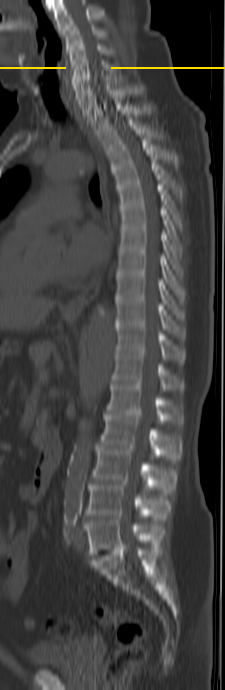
The yellow line on this side view shows where the following axial slice lies.
The line runs through the body of C5.
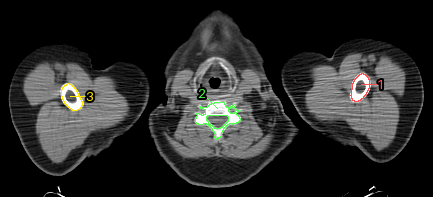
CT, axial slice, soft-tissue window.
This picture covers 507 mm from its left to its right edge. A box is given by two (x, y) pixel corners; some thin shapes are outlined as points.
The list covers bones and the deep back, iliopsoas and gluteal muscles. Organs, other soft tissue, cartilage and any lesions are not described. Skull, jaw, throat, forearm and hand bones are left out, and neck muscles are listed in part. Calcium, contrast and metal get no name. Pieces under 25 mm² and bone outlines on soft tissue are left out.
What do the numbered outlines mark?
1: left humerus
2: C5 vertebra
3: right humerus